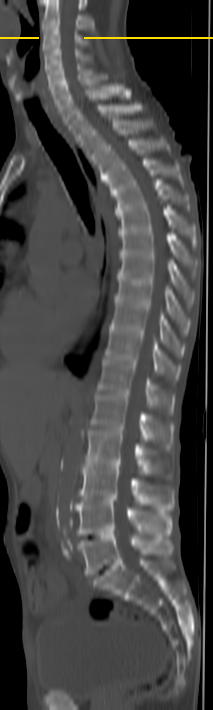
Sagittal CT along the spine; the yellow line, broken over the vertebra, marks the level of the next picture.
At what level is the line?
The line runs through the body of C3.
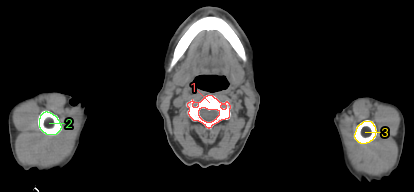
Transverse CT slice, soft-tissue window.
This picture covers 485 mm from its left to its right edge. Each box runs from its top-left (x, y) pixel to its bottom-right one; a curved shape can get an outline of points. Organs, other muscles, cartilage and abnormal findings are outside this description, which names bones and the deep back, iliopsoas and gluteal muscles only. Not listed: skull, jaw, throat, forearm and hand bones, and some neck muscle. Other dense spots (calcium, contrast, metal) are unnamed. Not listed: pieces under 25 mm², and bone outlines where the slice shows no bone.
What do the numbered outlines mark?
1: C3
2: right humerus
3: left humerus